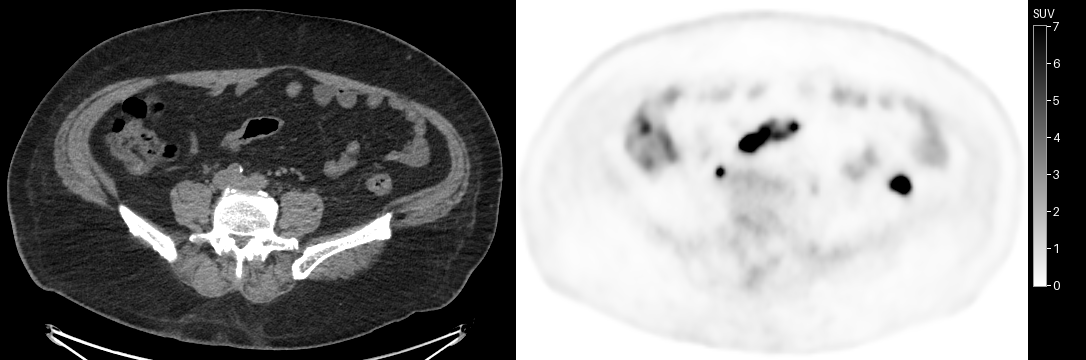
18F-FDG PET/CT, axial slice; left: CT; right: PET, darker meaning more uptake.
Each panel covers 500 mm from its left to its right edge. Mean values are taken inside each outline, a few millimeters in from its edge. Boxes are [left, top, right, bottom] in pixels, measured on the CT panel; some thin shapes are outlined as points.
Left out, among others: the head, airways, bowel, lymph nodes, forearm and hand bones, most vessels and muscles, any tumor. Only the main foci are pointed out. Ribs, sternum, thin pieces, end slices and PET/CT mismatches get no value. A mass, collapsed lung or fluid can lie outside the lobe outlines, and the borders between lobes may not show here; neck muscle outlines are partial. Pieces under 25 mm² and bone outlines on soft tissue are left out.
Level of the iliac crests.
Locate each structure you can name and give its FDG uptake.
Left common iliac artery: [250, 173, 267, 187]. Right common iliac artery at [228, 163, 242, 176]. Left common iliac vein: [234, 177, 255, 187]. Right common iliac vein [213, 171, 233, 188]: SUVmean 1.8. Left deep back muscles, [246, 262, 288, 300], SUVmean 0.7. Right deep back muscles [178, 250, 233, 294]: SUVmean 0.6. The left gluteus medius is at [315, 243, 383, 280], SUVmean 0.4. Left psoas [280, 192, 320, 233]: SUVmean 0.4. The right psoas is at [172, 182, 211, 225], SUVmean 0.4. Left ilium outline 387,214 390,215 388,237 336,252 323,259 306,276 294,277 293,265 307,249 352,235: SUVmean 1.0. The right ilium is at outline 120,207 168,237 175,252 174,258 168,260 151,243 134,234, SUVmean 0.8. The vertebrae (parts of two levels) are at [190, 195, 296, 259] and [249, 249, 258, 257] and [237, 263, 240, 274], SUVmean 1.4.
There is increased uptake outside the named organs at [222, 121, 282, 152], [373, 174, 395, 194], [124, 120, 134, 134], [200, 167, 208, 177] and [149, 140, 152, 149] (highest among them: peak above SUV 7, the top of the scale).